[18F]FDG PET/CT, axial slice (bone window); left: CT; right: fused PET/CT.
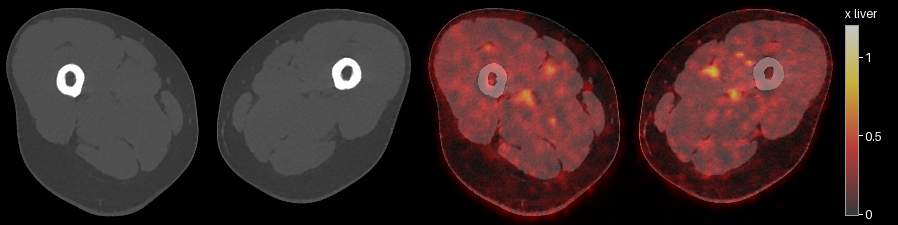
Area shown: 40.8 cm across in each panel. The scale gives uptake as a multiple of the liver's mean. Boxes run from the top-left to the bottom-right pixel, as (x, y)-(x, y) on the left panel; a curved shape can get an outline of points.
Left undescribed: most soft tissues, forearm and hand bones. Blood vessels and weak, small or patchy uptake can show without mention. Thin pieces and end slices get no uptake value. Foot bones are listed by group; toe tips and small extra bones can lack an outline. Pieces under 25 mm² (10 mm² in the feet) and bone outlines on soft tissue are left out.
Thigh level.
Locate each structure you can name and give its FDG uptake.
[{"structure": "left femur", "location": "(332, 56)-(362, 89)", "uptake": "mean uptake 0.1 times the liver's"}, {"structure": "right femur", "location": "(55, 62)-(85, 96)", "uptake": "mean uptake 0.2 times the liver's"}]